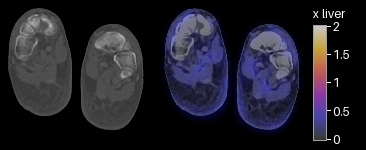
18F-FDG PET/CT, transverse slice (bone window); CT on the left, PET fused with CT on the right.
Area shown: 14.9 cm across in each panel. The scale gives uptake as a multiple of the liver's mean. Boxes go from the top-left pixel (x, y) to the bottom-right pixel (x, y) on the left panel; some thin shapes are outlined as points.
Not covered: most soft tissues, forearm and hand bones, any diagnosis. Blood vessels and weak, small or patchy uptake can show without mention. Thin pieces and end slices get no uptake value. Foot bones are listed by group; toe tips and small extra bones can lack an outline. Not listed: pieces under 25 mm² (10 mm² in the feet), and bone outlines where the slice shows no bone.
Ankle or foot level.
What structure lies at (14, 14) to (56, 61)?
Right tarsal bones, mean uptake 0.1 times the liver's.
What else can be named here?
Left tarsal bones: (94, 31) to (136, 78); mean uptake 0.1 times the liver's